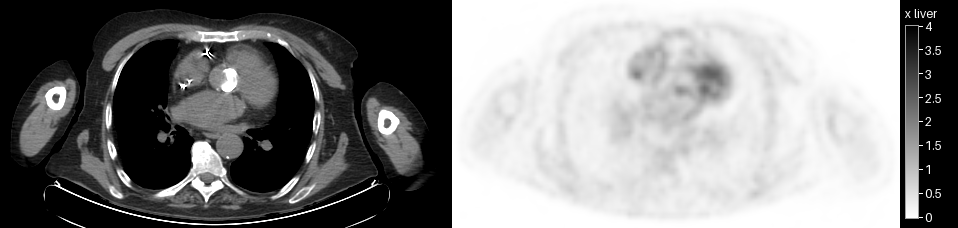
[18F]FDG PET/CT, axial slice; left: CT; right: PET, darker meaning more uptake.
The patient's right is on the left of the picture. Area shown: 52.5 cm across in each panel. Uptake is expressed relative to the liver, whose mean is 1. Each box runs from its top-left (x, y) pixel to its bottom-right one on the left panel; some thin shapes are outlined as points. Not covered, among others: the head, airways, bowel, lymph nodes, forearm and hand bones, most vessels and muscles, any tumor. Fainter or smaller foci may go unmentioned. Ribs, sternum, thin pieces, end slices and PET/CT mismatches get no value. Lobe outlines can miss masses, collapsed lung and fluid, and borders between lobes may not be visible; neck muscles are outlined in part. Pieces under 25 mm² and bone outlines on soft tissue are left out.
Chest.
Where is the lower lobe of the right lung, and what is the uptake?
At (119, 124) to (192, 188); about 0.3 x liver.
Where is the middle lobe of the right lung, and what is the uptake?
At (114, 51) to (174, 133); about 0.3 x liver.
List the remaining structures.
Right ribs: (113, 58) to (127, 88) and (106, 106) to (110, 128) and (108, 141) to (115, 159) and (118, 170) to (130, 187) and outline (191, 171) (193, 173) (192, 179) (173, 194) (164, 196) (154, 195) (176, 185)
Upper lobe of the right lung: (121, 41) to (177, 73)
Lower lobe of the left lung: (230, 129) to (305, 192); about 0.3 x liver
Left humerus: (378, 110) to (398, 134); about 0.3 x liver
Aorta: (216, 133) to (243, 158) and (210, 70) to (220, 86); about 0.8 x liver
Heart muscle: (239, 66) to (276, 106); about 2.0 x liver
Left scapula: (290, 185) to (313, 202)
Left ventricle: (238, 80) to (240, 88)
Upper lobe of the left lung: (257, 43) to (314, 147); about 0.3 x liver
Left atrium: (182, 92) to (243, 126); about 0.9 x liver
Left paraspinal muscles: (211, 191) to (241, 206); about 0.3 x liver
Left ribs: (280, 42) to (287, 46) and (310, 74) to (318, 99) and (313, 114) to (319, 133) and (306, 145) to (314, 162) and (221, 172) to (243, 194) and (272, 177) to (298, 198)
Right scapula: (110, 186) to (121, 199)
Pulmonary artery: (263, 142) to (271, 150)
Vertebra: (194, 143) to (222, 175) and outline (196, 179) (202, 183) (198, 185) (204, 188) (215, 187) (217, 185) (213, 184) (215, 182) (220, 182) (222, 186) (213, 191) (206, 199) (193, 185) (196, 183) (193, 182)
Right humerus: (46, 87) to (65, 109); about 0.3 x liver
Right paraspinal muscles: (176, 190) to (201, 205); about 0.4 x liver
Right ventricle: (224, 46) to (261, 70); about 0.9 x liver
Sternum: (199, 31) to (238, 42)
Right atrium: (177, 53) to (207, 84); about 1.2 x liver